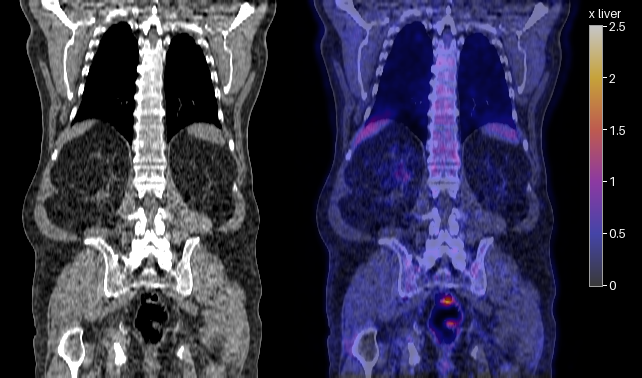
[18F]FDG PET/CT, coronal slice; left: CT; right: fused PET/CT.
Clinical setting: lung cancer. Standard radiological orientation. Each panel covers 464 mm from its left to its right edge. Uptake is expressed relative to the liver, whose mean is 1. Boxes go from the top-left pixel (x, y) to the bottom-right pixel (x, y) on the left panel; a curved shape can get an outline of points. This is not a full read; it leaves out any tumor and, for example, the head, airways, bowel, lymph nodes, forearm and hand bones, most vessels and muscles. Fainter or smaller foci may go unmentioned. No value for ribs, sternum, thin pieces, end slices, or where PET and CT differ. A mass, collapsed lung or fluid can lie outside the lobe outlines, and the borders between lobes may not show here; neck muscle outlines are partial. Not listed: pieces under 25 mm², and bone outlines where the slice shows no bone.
The plane lies in the back part of the trunk.
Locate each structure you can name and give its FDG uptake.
Liver, (67, 122) to (93, 136), here 0.8 times the whole liver's mean. The left lower lobe is at (166, 34) to (219, 140), mean uptake 0.3 times the liver's. Right lower lobe (75, 37) to (137, 143): mean uptake 0.3 times the liver's. The right upper lobe is at (94, 25) to (131, 61), mean uptake 0.3 times the liver's. The spleen is at (187, 125) to (223, 143), mean uptake 0.6 times the liver's. Left deep back muscles, (157, 0) to (174, 21) and (171, 231) to (183, 240), mean uptake 0.3 times the liver's. Right deep back muscles (132, 0) to (151, 18) and (124, 237) to (127, 240): mean uptake 0.4 times the liver's. The left gluteus maximus is at (206, 287) to (247, 352) and (206, 366) to (222, 377), mean uptake 0.3 times the liver's. The left gluteus medius is at (192, 247) to (222, 299), mean uptake 0.3 times the liver's. Right gluteus medius, (51, 247) to (102, 333), mean uptake 0.4 times the liver's. The left psoas is at (166, 178) to (180, 208), mean uptake 0.3 times the liver's. The right psoas is at (121, 175) to (134, 215), mean uptake 0.3 times the liver's. The left ilium is at (177, 237) to (199, 296), mean uptake 0.5 times the liver's. Left ischium: (177, 347) to (182, 358). The right ilium is at outline (86, 237) (102, 237) (104, 243) (114, 253) (115, 265) (118, 266) (118, 277) (121, 281) (121, 293) (118, 293) (117, 296) (106, 296) (104, 290) (105, 259) (103, 253) (96, 246) (92, 246) (91, 243) (84, 243), mean uptake 0.5 times the liver's. Right ischium at (114, 344) to (125, 365). Right hip bone: (119, 325) to (123, 333). Sacrum (120, 256) to (178, 293): mean uptake 0.5 times the liver's. Right femur (58, 328) to (84, 377): mean uptake 0.2 times the liver's. The left scapula is at outline (245, 3) (251, 6) (251, 15) (244, 18) (241, 24) (237, 24) (236, 27) (229, 30) (225, 37) (225, 46) (231, 53) (230, 86) (227, 93) (225, 93) (224, 87) (230, 77) (230, 53) (224, 49) (223, 34) (209, 33) (206, 28) (211, 28) (212, 31) (216, 31) (217, 28) (220, 31) (228, 31) (234, 19) (239, 15) (239, 9), mean uptake 0.3 times the liver's. The right scapula is at outline (42, 0) (58, 0) (59, 8) (62, 9) (66, 18) (73, 25) (76, 25) (77, 22) (91, 22) (93, 19) (93, 24) (79, 24) (75, 28) (73, 43) (66, 50) (66, 80) (71, 99) (68, 99) (64, 80) (64, 50) (71, 40) (72, 31) (66, 24) (63, 24) (59, 16) (55, 15) (51, 8) (46, 8) (45, 5) (42, 5), mean uptake 0.4 times the liver's. Vertebrae (parts of 16 levels) (152, 6) to (155, 15) and (133, 9) to (137, 15) and (144, 16) to (159, 24) and (139, 25) to (148, 33) and (157, 25) to (170, 33) and (143, 41) to (162, 52) and (141, 56) to (162, 68) and (140, 69) to (162, 83) and (139, 81) to (161, 96) and (137, 97) to (162, 111) and (135, 112) to (163, 127) and (135, 128) to (162, 143) and (133, 147) to (165, 161) and (134, 166) to (165, 180) and (136, 184) to (163, 196) and outline (140, 206) (140, 208) (143, 209) (143, 215) (145, 219) (143, 233) (141, 233) (141, 219) (129, 218) (129, 216) (132, 215) (132, 212) (138, 211) and (155, 206) to (168, 233) and (135, 222) to (139, 233) and (160, 222) to (164, 233) and (136, 231) to (165, 249) and (132, 241) to (169, 258): mean uptake 0.7 times the liver's. Right ribs at (106, 9) to (126, 21) and (130, 22) to (137, 27) and (94, 28) to (104, 33) and (138, 37) to (143, 43) and (89, 41) to (97, 49) and (86, 53) to (92, 61) and (82, 66) to (88, 77) and (78, 84) to (82, 96) and (70, 109) to (74, 121) and (52, 150) to (55, 158). The left ribs are at (171, 22) to (201, 33) and (163, 37) to (169, 43) and (198, 41) to (207, 46) and (163, 50) to (165, 58) and (207, 56) to (213, 65) and (212, 72) to (216, 80) and (215, 87) to (219, 99) and (218, 109) to (222, 121) and (230, 141) to (233, 149) and (234, 184) to (236, 190).